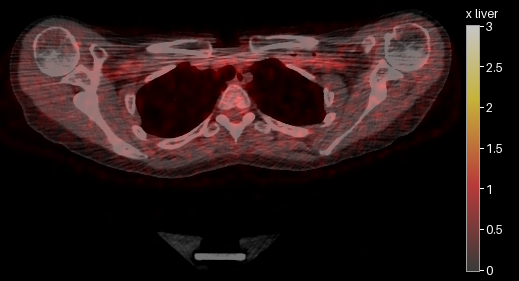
PET/CT with FDG, axial view; fused image.
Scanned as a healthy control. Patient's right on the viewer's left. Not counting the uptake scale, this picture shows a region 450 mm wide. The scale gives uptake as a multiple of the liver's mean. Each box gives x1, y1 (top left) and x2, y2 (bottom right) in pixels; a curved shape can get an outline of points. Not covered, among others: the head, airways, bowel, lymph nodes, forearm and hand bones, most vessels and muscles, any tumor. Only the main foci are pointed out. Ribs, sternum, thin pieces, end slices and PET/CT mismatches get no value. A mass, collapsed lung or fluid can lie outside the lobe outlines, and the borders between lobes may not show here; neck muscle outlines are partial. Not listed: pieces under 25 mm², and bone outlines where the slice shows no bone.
The slice passes through the chest.
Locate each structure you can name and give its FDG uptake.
Left upper lobe, x1=248 y1=59 x2=321 y2=124, mean uptake 0.2 times the liver's. Right upper lobe, x1=137 y1=64 x2=224 y2=135, mean uptake 0.2 times the liver's. The left deep back muscles are at x1=241 y1=128 x2=271 y2=150, mean uptake 0.4 times the liver's. Right deep back muscles x1=202 y1=130 x2=231 y2=152: mean uptake 0.4 times the liver's. Left clavicle, x1=250 y1=36 x2=317 y2=54, mean uptake 0.2 times the liver's. The right clavicle is at x1=147 y1=40 x2=211 y2=58, mean uptake 0.2 times the liver's. The left humerus is at x1=384 y1=23 x2=429 y2=71, mean uptake 0.2 times the liver's. The right humerus is at x1=33 y1=27 x2=79 y2=76, mean uptake 0.2 times the liver's. The left scapula is at outline 382,58 400,71 402,77 389,80 385,98 327,154 323,153 363,113 370,91 367,75 and x1=364 y1=37 x2=374 y2=52, mean uptake 0.3 times the liver's. Right scapula outline 92,45 104,55 100,68 102,79 95,90 99,113 118,137 138,149 139,157 120,153 108,145 98,125 73,103 79,87 61,81 77,64 86,67 93,64: mean uptake 0.3 times the liver's. The vertebrae (parts of two levels) are at x1=219 y1=85 x2=249 y2=109 and x1=244 y1=113 x2=252 y2=118 and x1=216 y1=114 x2=227 y2=119 and x1=218 y1=116 x2=254 y2=141 and x1=255 y1=122 x2=269 y2=132 and x1=204 y1=124 x2=218 y2=136, mean uptake 0.7 times the liver's. The right ribs are at x1=145 y1=65 x2=174 y2=81 and x1=125 y1=94 x2=135 y2=113 and outline 207,119 208,122 203,132 181,146 159,146 164,140 174,139 188,133 and x1=133 y1=127 x2=144 y2=139. Left ribs at x1=287 y1=65 x2=314 y2=79 and x1=324 y1=88 x2=332 y2=106 and x1=322 y1=113 x2=334 y2=126 and outline 263,117 293,127 303,128 306,133 296,136 272,128.